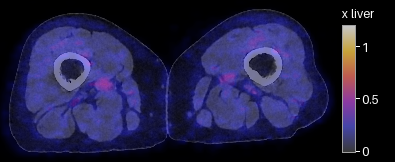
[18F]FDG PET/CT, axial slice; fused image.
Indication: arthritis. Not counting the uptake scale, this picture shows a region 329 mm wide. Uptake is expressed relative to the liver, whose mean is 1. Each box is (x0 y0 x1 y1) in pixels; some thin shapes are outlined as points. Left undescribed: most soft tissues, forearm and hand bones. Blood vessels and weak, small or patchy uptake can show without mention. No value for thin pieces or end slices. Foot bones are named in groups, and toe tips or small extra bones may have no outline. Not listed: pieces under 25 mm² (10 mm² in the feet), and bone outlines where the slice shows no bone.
The slice passes through the thighs.
Left femur (244 45 281 86): mean uptake 0.1 times the liver's. Right femur (54 51 91 90): mean uptake 0.1 times the liver's.